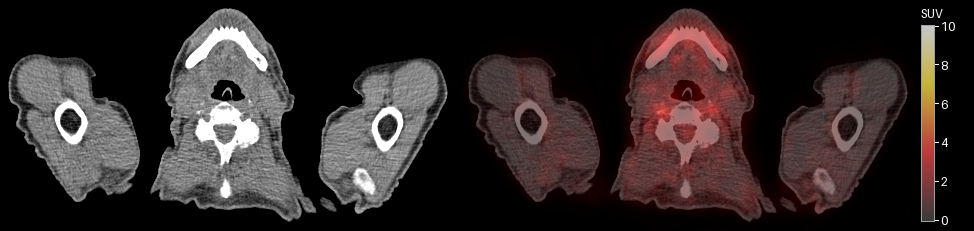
[18F]FDG PET/CT, axial view; CT on the left, PET fused with CT on the right.
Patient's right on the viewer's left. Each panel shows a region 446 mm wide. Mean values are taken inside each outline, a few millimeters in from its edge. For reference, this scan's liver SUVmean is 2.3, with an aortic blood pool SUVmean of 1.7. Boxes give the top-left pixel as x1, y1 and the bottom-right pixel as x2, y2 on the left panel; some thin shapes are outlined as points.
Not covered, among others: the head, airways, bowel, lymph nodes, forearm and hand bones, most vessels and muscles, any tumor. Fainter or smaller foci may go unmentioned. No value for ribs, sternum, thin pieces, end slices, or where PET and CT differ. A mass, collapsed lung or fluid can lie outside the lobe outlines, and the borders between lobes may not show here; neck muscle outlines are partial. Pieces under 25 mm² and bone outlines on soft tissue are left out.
Level of the middle cervical spine.
Left deep back muscles (part) x1=233 y1=159 x2=255 y2=185: SUVmean about 1.0. Right deep back muscles (part) x1=190 y1=152 x2=215 y2=179: SUVmean about 1.2. Left humerus, x1=372 y1=106 x2=402 y2=152, SUVmean about 0.5. Right humerus, x1=55 y1=100 x2=87 y2=145, SUVmean about 0.5. Left scapula at x1=355 y1=169 x2=374 y2=194. Cervical vertebrae (parts of four levels) at x1=213 y1=102 x2=235 y2=116 and x1=196 y1=111 x2=259 y2=139 and outline 241,134 248,134 252,139 255,137 257,139 254,142 243,141 240,144 238,142 231,149 228,162 221,164 221,152 215,139 226,145 and x1=221 y1=183 x2=229 y2=196.
Focal uptake at the level of the middle of the neck, right of the midline, next to the spine, at x1=196 y1=105 x2=208 y2=117: peak SUV 4.1 in this picture. There is a focus of increased uptake at the level of the middle of the neck, left of the midline, beside the spine (peak SUV 3.8 in this picture), at x1=246 y1=105 x2=256 y2=112.